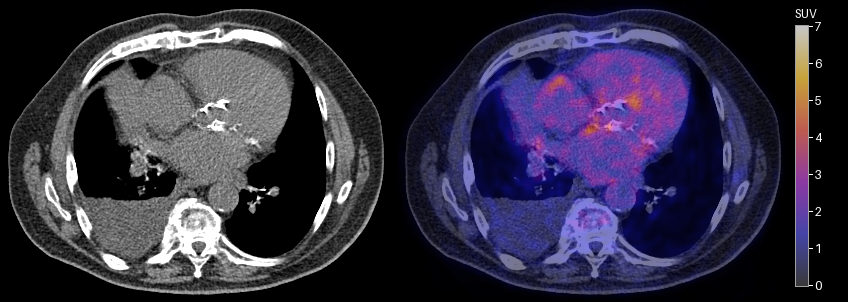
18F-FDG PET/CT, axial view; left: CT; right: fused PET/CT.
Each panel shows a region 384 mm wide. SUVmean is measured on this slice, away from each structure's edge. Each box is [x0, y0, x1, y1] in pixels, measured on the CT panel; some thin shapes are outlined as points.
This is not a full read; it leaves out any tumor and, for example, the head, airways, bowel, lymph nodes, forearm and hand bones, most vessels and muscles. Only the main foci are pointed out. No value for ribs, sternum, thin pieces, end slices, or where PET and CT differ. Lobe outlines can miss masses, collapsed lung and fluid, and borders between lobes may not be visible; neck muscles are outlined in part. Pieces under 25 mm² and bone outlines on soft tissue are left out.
Chest.
Left lower lobe [226, 169, 324, 256]: SUVmean about 0.5. Right middle lobe [75, 100, 128, 191] and [149, 172, 174, 193] and [125, 177, 143, 183] and [118, 188, 126, 194]: SUVmean about 0.6. Left upper lobe, [250, 62, 325, 176], SUVmean about 0.5. Right upper lobe: [93, 62, 120, 84] and [130, 59, 153, 74] and [84, 86, 103, 107]. Myocardium, outline 264,68 275,69 285,77 291,89 291,113 274,144 265,150 253,150 250,143 263,139 280,116 280,88 272,81 263,81 237,107 227,107 223,100 246,75, SUVmean about 2.5. Left atrium, [170, 128, 246, 178], SUVmean about 2.0. Right atrium, [144, 77, 192, 130], SUVmean about 2.2. Left ventricle, [220, 82, 280, 144], SUVmean about 2.5. Right ventricle [181, 49, 268, 101]: SUVmean about 2.2. Aorta, [207, 183, 239, 211], SUVmean about 1.6. Left deep back muscles [204, 262, 248, 279]: SUVmean about 0.7. The right deep back muscles are at [152, 260, 191, 278], SUVmean about 0.7. Left scapula at [337, 181, 351, 202]. The right scapula is at outline 48,178 60,205 69,214 69,219 66,219 47,197 45,184. The sternum is at [176, 29, 215, 47]. The vertebrae (parts of three levels) are at [171, 202, 220, 255] and [188, 256, 207, 270] and [194, 271, 200, 276], SUVmean about 1.7. Right ribs at outline 133,40 135,42 132,51 101,65 83,87 87,72 103,55 116,46 and [67, 154, 77, 191] and [78, 209, 91, 238] and [147, 245, 177, 264] and [103, 254, 128, 268]. Left ribs: [249, 31, 280, 47] and [317, 86, 326, 119] and [326, 142, 332, 170] and [313, 194, 329, 231] and outline 221,235 244,254 257,259 277,261 269,265 256,265 232,260 219,247 218,240.
There is a focus of increased uptake in the chest, right of the midline (peak SUV 3.4 in this picture), at [139, 138, 144, 149].